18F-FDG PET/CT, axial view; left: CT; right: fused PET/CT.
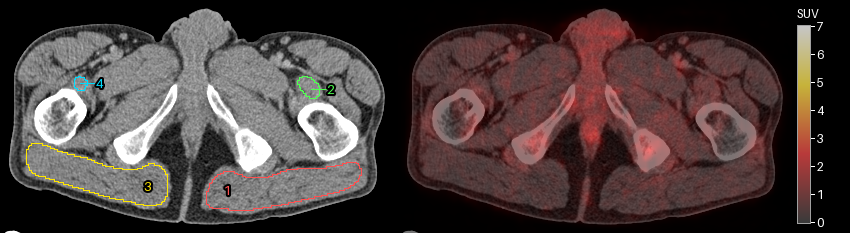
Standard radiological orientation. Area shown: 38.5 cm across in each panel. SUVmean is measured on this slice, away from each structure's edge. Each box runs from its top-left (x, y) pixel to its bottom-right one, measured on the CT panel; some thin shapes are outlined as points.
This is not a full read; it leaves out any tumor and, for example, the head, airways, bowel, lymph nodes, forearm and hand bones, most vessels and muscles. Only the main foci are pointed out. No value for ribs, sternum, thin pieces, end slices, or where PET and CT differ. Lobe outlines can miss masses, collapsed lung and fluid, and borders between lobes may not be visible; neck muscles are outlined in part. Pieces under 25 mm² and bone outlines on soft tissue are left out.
Pelvis.
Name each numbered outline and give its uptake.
1: left gluteus maximus, SUVmean 0.6
2: left iliopsoas, SUVmean 0.9
3: right gluteus maximus, SUVmean 0.5
4: right iliopsoas
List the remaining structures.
Left inferior pubic (ischiopubic) ramus and ischium: outline (206, 85) (217, 92) (238, 128) (248, 129) (270, 146) (270, 155) (262, 164) (245, 170) (238, 162) (237, 143) (212, 110); SUVmean 1.3
Right inferior pubic (ischiopubic) ramus and ischium: outline (174, 85) (176, 98) (151, 132) (145, 155) (134, 164) (123, 161) (118, 156) (114, 140) (147, 122); SUVmean 1.3
Left femur: (298, 102) to (357, 160); SUVmean 0.5
Right femur: (34, 88) to (86, 144); SUVmean 0.6